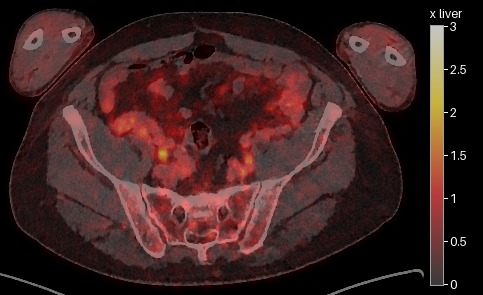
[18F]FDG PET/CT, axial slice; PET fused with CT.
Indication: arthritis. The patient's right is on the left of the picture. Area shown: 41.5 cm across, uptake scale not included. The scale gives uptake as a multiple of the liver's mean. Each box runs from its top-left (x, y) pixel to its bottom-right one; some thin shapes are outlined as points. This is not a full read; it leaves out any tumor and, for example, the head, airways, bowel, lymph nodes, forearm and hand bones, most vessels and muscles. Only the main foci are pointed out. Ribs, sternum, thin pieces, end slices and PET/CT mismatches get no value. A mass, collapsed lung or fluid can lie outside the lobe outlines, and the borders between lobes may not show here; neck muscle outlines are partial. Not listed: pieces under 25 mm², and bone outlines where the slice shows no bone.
Pelvic level.
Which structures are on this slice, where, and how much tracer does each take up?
| Structure | Location | Uptake |
|---|---|---|
| left iliac artery | (246, 158) to (251, 166) | - |
| right iliac artery | (134, 132) to (153, 155) and (174, 150) to (183, 162) | - |
| left iliac vein | (229, 163) to (250, 177) | about 1.1 x liver |
| right iliac vein | (154, 164) to (174, 177) | - |
| left paraspinal muscles | (211, 246) to (236, 260) | about 0.2 x liver |
| right paraspinal muscles | (169, 246) to (196, 262) | about 0.3 x liver |
| left gluteus maximus | outline (328, 199) (333, 201) (334, 209) (324, 225) (273, 259) (261, 259) (261, 253) (281, 230) | about 0.2 x liver |
| right gluteus maximus | outline (57, 198) (68, 199) (130, 236) (142, 256) (140, 263) (124, 262) (72, 228) (57, 211) | about 0.2 x liver |
| left gluteus medius | outline (341, 127) (345, 127) (353, 139) (353, 168) (347, 182) (323, 192) (285, 219) (275, 219) (285, 190) (295, 179) (328, 157) | about 0.2 x liver |
| right gluteus medius | outline (52, 132) (60, 136) (74, 162) (117, 199) (122, 207) (122, 220) (112, 219) (52, 185) (47, 175) (47, 139) | about 0.2 x liver |
| right gluteus minimus | outline (61, 123) (66, 124) (70, 129) (77, 148) (91, 169) (78, 162) (74, 153) (67, 146) (61, 132) | - |
| left iliopsoas muscle | (249, 110) to (322, 175) | about 0.2 x liver |
| right iliopsoas muscle | (84, 116) to (150, 178) | about 0.2 x liver |
| left iliac bone | outline (328, 103) (339, 106) (340, 115) (331, 126) (324, 146) (313, 162) (295, 172) (280, 190) (262, 245) (250, 252) (240, 251) (261, 183) (264, 179) (279, 178) (306, 157) | about 0.5 x liver |
| right iliac bone | outline (66, 106) (73, 106) (79, 113) (91, 149) (100, 162) (124, 181) (139, 186) (150, 222) (162, 241) (163, 254) (160, 257) (144, 251) (111, 179) (87, 162) (78, 148) (74, 132) (63, 117) | about 0.5 x liver |
| sacrum | (141, 183) to (259, 260) | about 0.6 x liver |